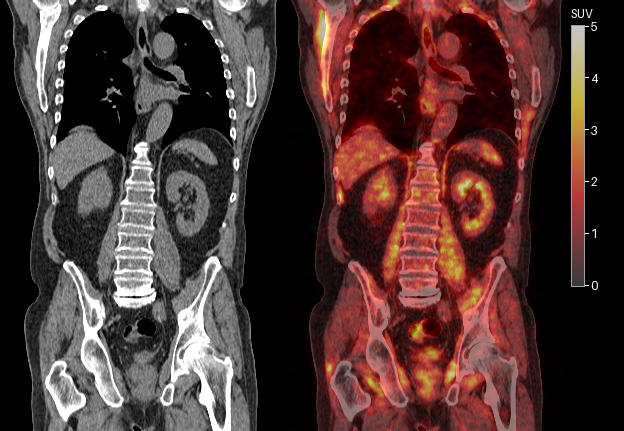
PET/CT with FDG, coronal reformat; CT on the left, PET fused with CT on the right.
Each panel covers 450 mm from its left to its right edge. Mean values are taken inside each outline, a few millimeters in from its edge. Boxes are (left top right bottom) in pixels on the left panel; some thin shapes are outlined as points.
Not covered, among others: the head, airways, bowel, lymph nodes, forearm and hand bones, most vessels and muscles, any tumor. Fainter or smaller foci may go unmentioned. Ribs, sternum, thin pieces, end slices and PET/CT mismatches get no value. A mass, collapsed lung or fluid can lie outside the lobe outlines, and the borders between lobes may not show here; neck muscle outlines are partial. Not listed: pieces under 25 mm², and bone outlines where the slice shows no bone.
The plane lies in the back part of the trunk.
Structures:
Urinary bladder: (134 350 153 363); peak SUV 3.3 in this picture
Left kidney: (166 171 208 235); SUVmean 2.3, above the liver
Right kidney: (78 167 111 213); SUVmean 2.1, similar to the liver
Liver: (54 127 113 188); SUVmean 2.0
Left lower lobe: (162 71 231 147); SUVmean 0.5, well below the liver
Right lower lobe: (57 67 135 153); SUVmean 0.5, well below the liver
Left upper lobe: (161 13 224 81); SUVmean 0.5, well below the liver
Right upper lobe: (63 11 132 78); SUVmean 0.5, well below the liver
Spleen: (172 139 216 164); SUVmean 2.0, similar to the liver
Left atrium: (145 92 154 98)
Aorta: (146 101 171 141) and (153 34 174 59); SUVmean 1.3, below the liver
Left iliac vein: (155 302 165 316)
Pulmonary artery: (165 66 183 78); SUVmean 1.3, below the liver
Right gluteus maximus: (42 330 44 344)
Left gluteus medius: (214 272 236 351); SUVmean 1.1
Right gluteus medius: (45 270 74 363); SUVmean 1.0
Left gluteus minimus: (202 298 225 353); SUVmean 1.6
Right gluteus minimus: outline 78,317 82,330 79,346 72,357 64,359 71,343 79,334 76,329 76,320; SUVmean 1.3
Left iliopsoas: (153 210 177 286) and (175 275 202 308); SUVmean 2.6
Right psoas: (99 204 118 278); SUVmean 2.5
Right iliacus: (87 281 94 293)
Left ilium and acetabulum: outline 210,257 217,257 221,264 221,269 209,289 203,307 203,327 205,334 209,337 209,344 207,346 202,346 201,344 189,349 183,356 185,363 188,365 188,372 171,379 173,349 180,333 178,315 194,301 202,288 206,278 206,262; SUVmean 1.1
Left inferior pubic (ischiopubic) ramus and ischium: (159 384 172 404); SUVmean 0.8
Right ilium, acetabulum and ischium: outline 64,260 70,260 74,264 82,279 86,295 91,300 98,302 100,327 96,334 107,356 114,385 122,397 120,406 111,406 103,400 95,385 94,375 87,370 80,359 80,347 84,338 83,313 75,283 71,275 62,267; SUVmean 1.0
Sacrum: (115 296 151 306); SUVmean 1.1
Left femur: (183 343 232 430); SUVmean 0.6
Right femur: (45 360 85 421); SUVmean 0.6
Left humerus: (218 0 246 12); SUVmean 0.6
Right humerus: (32 0 59 12); SUVmean 0.6
Left scapula: (247 66 255 106) and (226 11 229 14); SUVmean 1.0
Right scapula: outline 59,2 59,14 50,30 45,52 42,75 42,85 46,99 44,111 40,106 37,71 35,68 40,36 40,13 41,11 51,11 and (68 0 74 5); SUVmean 1.5
Vertebrae (parts of 9 levels): (137 0 146 6) and (139 142 144 145) and (133 146 147 164) and (126 167 151 183) and (120 187 155 205) and (117 208 154 228) and (115 232 152 252) and (114 255 151 274) and (114 277 153 295); SUVmean 1.7
Right ribs: (95 6 107 10) and (73 15 83 23) and (64 30 72 38) and (60 45 66 53) and (57 60 63 68) and (56 79 62 87) and (56 94 61 104) and (55 112 59 123) and (51 135 55 147) and (48 167 52 177) and (52 193 55 203)
Left ribs: (177 7 187 12) and (202 21 212 29) and (214 39 222 46) and (221 54 227 63) and (223 69 229 78) and (226 90 232 98) and (228 109 234 119) and (230 127 234 138) and (233 157 238 170) and (230 193 234 201) and (222 221 225 226)
Increased uptake in or close to the left kidney lies at (173 180 184 190) and (191 184 195 188); highest among them: peak above SUV 5, the top of the scale. Increased uptake in or close to the right kidney lies at (97 193 100 196); peak SUV 4.5 in this picture.
Increased uptake at the level of the chest, 17 cm right of the midline, next to the right scapula covers (31 9 42 55) (peak above SUV 5, the top of the scale). A focus of increased uptake lies in the lower neck, right of the midline, next to a right rib, at (101 0 113 6); peak SUV 4.6 in this picture. There is a focus of increased uptake in the lower neck, left of the midline, next to a left rib (peak SUV 3.3 in this picture), at (174 4 181 8). A focus of increased uptake lies in the lower neck or upper chest, right of the midline, next to the right upper lobe, at (84 11 92 16); peak SUV 3.3 in this picture.
There is increased uptake outside the named organs at (164 371 168 376) (peak above SUV 5, the top of the scale).